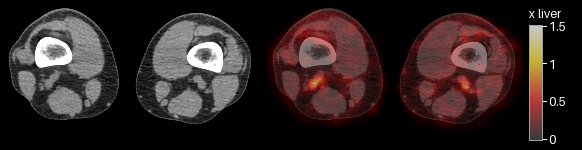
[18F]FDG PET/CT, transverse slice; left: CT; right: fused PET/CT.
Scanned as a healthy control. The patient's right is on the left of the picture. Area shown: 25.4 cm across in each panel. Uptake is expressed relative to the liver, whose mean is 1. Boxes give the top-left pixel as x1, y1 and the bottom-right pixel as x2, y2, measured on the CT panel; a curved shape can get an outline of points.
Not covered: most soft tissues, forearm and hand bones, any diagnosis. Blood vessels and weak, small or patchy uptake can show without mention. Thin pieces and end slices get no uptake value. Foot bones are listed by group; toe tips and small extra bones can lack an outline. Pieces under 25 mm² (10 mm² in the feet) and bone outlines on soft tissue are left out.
Thighs.
Structures:
- Left femur: x1=187 y1=42 x2=222 y2=72; mean uptake 0.2 times the liver's
- Right femur: x1=35 y1=37 x2=71 y2=67; mean uptake 0.1 times the liver's